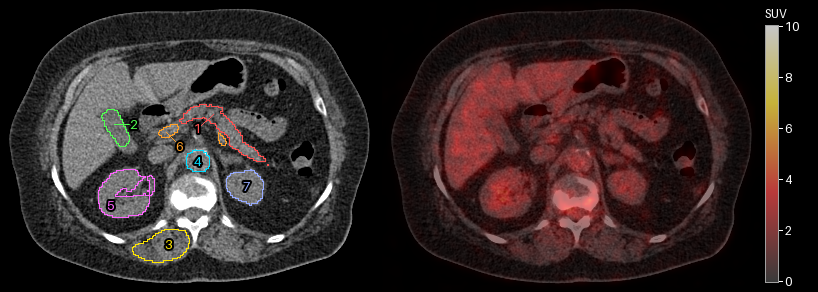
FDG PET/CT, axial slice; CT on the left, PET fused with CT on the right.
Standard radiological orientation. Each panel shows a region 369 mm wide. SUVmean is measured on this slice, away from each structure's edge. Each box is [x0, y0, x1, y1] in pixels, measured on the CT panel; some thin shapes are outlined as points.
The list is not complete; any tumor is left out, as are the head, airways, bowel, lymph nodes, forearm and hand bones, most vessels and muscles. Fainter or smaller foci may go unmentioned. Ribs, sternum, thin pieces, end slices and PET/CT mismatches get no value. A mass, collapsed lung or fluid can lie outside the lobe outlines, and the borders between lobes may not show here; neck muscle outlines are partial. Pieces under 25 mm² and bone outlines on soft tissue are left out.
Abdominal level.
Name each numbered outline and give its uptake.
1: pancreas, mean SUV 1.6, below the liver
2: gallbladder, mean SUV 1.4, below the liver
3: right paraspinal muscles, mean SUV 1.1
4: aorta, mean SUV 2.5, similar to the liver
5: right kidney, mean SUV 2.4, similar to the liver
6: portal or splenic vein
7: left kidney, mean SUV 2.1, similar to the liver
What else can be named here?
Left adrenal: [219, 153, 240, 168]
Liver: outline 195,59 211,61 188,85 161,98 155,105 136,103 129,112 107,108 101,113 103,126 117,144 115,152 77,189 70,188 62,171 64,132 75,102 96,73 123,61 132,79 139,67 150,62; mean SUV 2.4
Spleen: [310, 187, 319, 195]
Stomach with its contents: [163, 56, 248, 112]; mean SUV 1.1, below the liver
IVC: [147, 146, 172, 163]; mean SUV 1.6, below the liver
Left paraspinal muscles: [201, 227, 258, 260]; mean SUV 0.8
Vertebra: [171, 178, 216, 210] and outline 202,218 204,220 206,218 207,225 199,229 195,245 193,245 191,232 186,226 177,224 182,220 195,223; mean SUV 2.5
Right ribs: [52, 167, 66, 198] and [153, 221, 165, 229] and [104, 235, 125, 243]
Left ribs: [316, 98, 326, 115] and [315, 184, 331, 208] and [223, 216, 233, 226] and [267, 235, 282, 242]